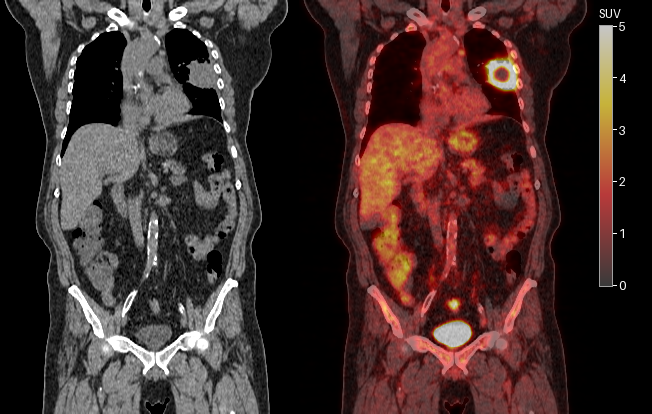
[18F]FDG PET/CT, coronal reformat; left: CT; right: fused PET/CT.
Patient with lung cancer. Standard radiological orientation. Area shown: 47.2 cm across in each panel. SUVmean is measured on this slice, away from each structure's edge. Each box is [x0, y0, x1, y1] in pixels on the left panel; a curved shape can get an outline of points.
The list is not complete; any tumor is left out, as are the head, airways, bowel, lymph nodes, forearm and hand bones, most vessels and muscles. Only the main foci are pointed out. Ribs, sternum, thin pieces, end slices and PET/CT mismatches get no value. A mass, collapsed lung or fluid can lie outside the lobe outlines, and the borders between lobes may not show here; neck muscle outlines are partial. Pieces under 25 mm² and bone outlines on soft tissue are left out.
The plane lies in the middle of the trunk.
The bladder is at [135, 324, 171, 347], peak above the display maximum of SUV 5. The liver is at [59, 124, 141, 229] and [156, 127, 159, 130], mean SUV 2.4. Lower lobe of the left lung: [191, 109, 220, 121]. Lower lobe of the right lung outline 88,112 117,112 117,123 111,125 110,123 93,121 92,123 78,126 68,137 61,154 69,118 79,114 87,114: mean SUV 0.4. Middle lobe of the right lung, [69, 84, 121, 117], mean SUV 0.4. Upper lobe of the left lung, [165, 30, 218, 111], mean SUV 0.5. Upper lobe of the right lung [73, 32, 125, 91]: mean SUV 0.4. The pancreas is at [164, 159, 184, 173], mean SUV 2.2. The stomach with its contents is at [149, 131, 178, 156], mean SUV 2.4. Left lobe of the thyroid [146, 0, 161, 23]: mean SUV 1.1. Right lobe of the thyroid: [129, 0, 145, 21]. The heart muscle is at outline 165,86 178,86 187,97 189,108 175,123 160,125 154,121 152,116 170,118 182,106 178,96 173,93 162,93 162,88, mean SUV 1.4. Left atrium: [146, 94, 159, 113]. Right atrium, [122, 96, 143, 123], mean SUV 1.5. Left ventricle [153, 94, 181, 117]: mean SUV 1.7. Aorta [132, 36, 157, 98] and [148, 210, 157, 261]: mean SUV 1.7. Left iliac artery at [179, 303, 185, 316]. The left common iliac artery is at [153, 262, 156, 265]. Right iliac artery: outline 132,290 136,291 131,302 129,303 128,308 122,314 123,305 126,301 127,296. Right common iliac artery at [141, 262, 151, 280]. Left iliac vein at [180, 315, 186, 327]. The right iliac vein is at [120, 315, 126, 327]. The IVC is at [127, 197, 143, 246] and [121, 116, 138, 145] and [127, 170, 132, 175], mean SUV 1.5. The portal or splenic vein is at [163, 163, 167, 171]. Pulmonary artery [144, 56, 162, 76]: mean SUV 1.8. The left gluteus medius is at [231, 292, 239, 323]. Right gluteus medius at [66, 307, 73, 321]. Left gluteus minimus, [219, 296, 232, 331], mean SUV 0.7. Right gluteus minimus, [73, 300, 86, 331], mean SUV 0.9. Left iliopsoas muscle, outline 221,283 220,295 204,318 202,327 200,329 190,327 186,308 187,300 190,300 193,307 203,305 211,292 and [207, 341, 221, 368], mean SUV 0.8. Right iliopsoas muscle, outline 85,294 111,315 117,315 117,329 112,334 106,334 101,320 85,299 and [87, 352, 102, 374], mean SUV 0.8. The left pelvic bone is at outline 194,330 199,332 199,336 193,346 189,349 181,349 180,347 176,349 165,365 168,371 168,374 165,374 156,362 156,352 171,345 182,333 193,332, mean SUV 1.7. Left iliac bone outline 228,277 237,281 237,286 232,286 225,292 220,310 214,318 212,329 207,332 204,331 205,320 218,301 221,295 221,288: mean SUV 1.9. The right pelvic bone is at outline 113,335 122,335 138,347 152,352 153,364 145,371 145,374 143,374 144,363 134,353 113,349 112,345 106,340, mean SUV 2.0. Right iliac bone outline 71,285 75,285 78,288 89,308 98,318 103,336 98,336 93,331 92,324 85,317 82,305 68,291: mean SUV 2.0. The left clavicle is at [169, 7, 186, 20], mean SUV 0.7. The right clavicle is at [108, 7, 130, 25], mean SUV 0.8. Left femur at [196, 335, 207, 349] and [230, 410, 234, 413]. Right femur at [102, 343, 109, 351]. Right ribs at [106, 24, 117, 31] and [92, 34, 98, 40] and [78, 45, 83, 51] and [71, 56, 76, 65] and [68, 69, 73, 78] and [68, 82, 72, 93] and [66, 101, 70, 113] and [61, 127, 65, 138] and [56, 155, 59, 164] and [54, 187, 58, 196]. Left ribs: [174, 22, 184, 27] and [193, 32, 199, 36] and [205, 41, 211, 46] and [212, 51, 217, 59] and [214, 66, 220, 72] and [218, 79, 222, 89] and [219, 99, 223, 110] and [223, 122, 229, 132] and [232, 146, 235, 156] and [235, 180, 239, 188].
A focus of increased uptake lies in the chest, left of the midline, next to the upper lobe of the left lung, at [187, 58, 217, 89]; peak above the display maximum of SUV 5.
Further areas of uptake in the abdomen or pelvis: [151, 302, 157, 308]; SUV up to 4.8 here.